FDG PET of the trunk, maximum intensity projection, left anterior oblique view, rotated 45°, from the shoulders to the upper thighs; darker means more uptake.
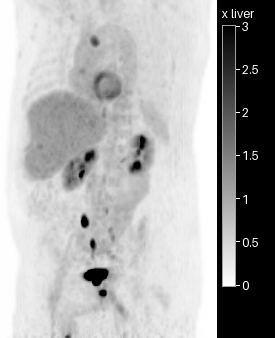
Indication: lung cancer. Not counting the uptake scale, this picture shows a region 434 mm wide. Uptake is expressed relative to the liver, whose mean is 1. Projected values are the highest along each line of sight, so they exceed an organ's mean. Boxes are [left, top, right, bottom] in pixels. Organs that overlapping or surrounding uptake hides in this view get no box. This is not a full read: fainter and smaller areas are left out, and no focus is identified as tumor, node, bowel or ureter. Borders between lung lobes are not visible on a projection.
[{"structure": "heart", "location": "[64, 57, 124, 98]", "uptake": "peak uptake 2.2 times the liver's mean"}, {"structure": "liver", "location": "[19, 87, 113, 185]", "uptake": "projected value about 1.1 x the liver's mean"}, {"structure": "spleen", "location": "[134, 92, 171, 143]", "uptake": "projected value about 0.7 x the liver's mean"}, {"structure": "left kidney", "location": "[119, 119, 158, 178]", "uptake": "peak above 3 times the liver's mean, the top of the scale"}, {"structure": "right kidney", "location": "[60, 139, 102, 193]", "uptake": "peak above 3 times the liver's mean, the top of the scale"}, {"structure": "urinary bladder", "location": "[77, 264, 111, 285]", "uptake": "peak above 3 times the liver's mean, the top of the scale"}]
Focal uptake in the chest, right of the midline, at [89, 37, 100, 48]: peak uptake 2.2 times the liver's mean.
Further increased uptake at [80, 214, 89, 228], [98, 289, 107, 298] and [89, 239, 95, 250] (highest among them: peak above 3 times the liver's mean, the top of the scale) lies outside the named organs, though on this projection it may overlap them.